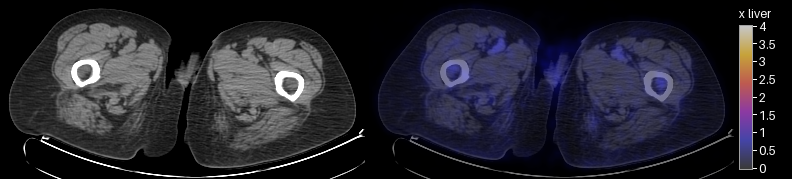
FDG PET/CT, axial slice; CT on the left, PET fused with CT on the right.
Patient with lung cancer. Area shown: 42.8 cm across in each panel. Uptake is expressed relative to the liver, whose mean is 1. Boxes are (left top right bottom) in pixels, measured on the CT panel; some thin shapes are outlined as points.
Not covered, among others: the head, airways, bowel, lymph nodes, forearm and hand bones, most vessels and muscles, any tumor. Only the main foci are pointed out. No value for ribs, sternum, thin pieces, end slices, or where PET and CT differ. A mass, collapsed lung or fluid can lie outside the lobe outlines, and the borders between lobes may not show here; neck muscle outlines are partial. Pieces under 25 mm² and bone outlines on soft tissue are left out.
Level of the upper thighs, below the pelvic bones.
Structures:
Left gluteus maximus: (236 108 300 147); mean uptake 0.2 times the liver's
Right gluteus maximus: (60 98 108 132); mean uptake 0.2 times the liver's
Left femur: (275 71 303 101); mean uptake 0.5 times the liver's
Right femur: (71 59 100 86); mean uptake 0.5 times the liver's